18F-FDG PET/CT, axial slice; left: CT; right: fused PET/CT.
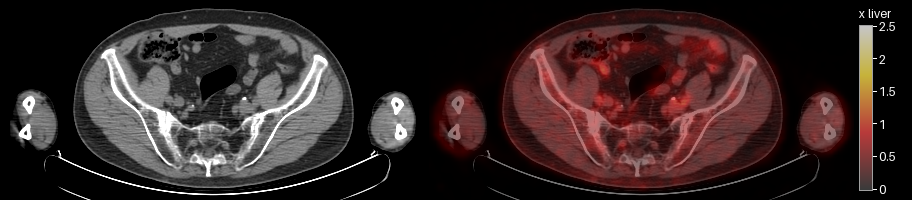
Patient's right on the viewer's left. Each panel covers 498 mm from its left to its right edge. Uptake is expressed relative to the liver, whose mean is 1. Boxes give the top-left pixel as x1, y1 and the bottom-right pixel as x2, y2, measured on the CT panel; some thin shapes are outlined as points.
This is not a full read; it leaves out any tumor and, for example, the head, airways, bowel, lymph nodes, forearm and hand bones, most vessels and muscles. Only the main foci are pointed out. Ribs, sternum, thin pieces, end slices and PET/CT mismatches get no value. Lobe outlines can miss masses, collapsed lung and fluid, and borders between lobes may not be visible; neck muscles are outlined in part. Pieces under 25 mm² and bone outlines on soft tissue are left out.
Pelvis.
Structures:
Left iliac artery: x1=249 y1=95 x2=257 y2=105
Right iliac artery: x1=166 y1=96 x2=172 y2=103
Left iliac vein: x1=238 y1=102 x2=254 y2=113
Right iliac vein: x1=174 y1=97 x2=183 y2=106
Left deep back muscles: x1=214 y1=166 x2=232 y2=176
Right deep back muscles: x1=181 y1=163 x2=202 y2=176; mean uptake 0.4 times the liver's
Left gluteus maximus: outline 307,136 313,136 315,140 301,155 261,173 244,173 275,148; mean uptake 0.3 times the liver's
Right gluteus maximus: outline 106,131 118,133 140,144 156,156 171,173 158,172 133,158 110,141; mean uptake 0.4 times the liver's
Left gluteus medius: outline 331,81 336,82 340,91 339,107 333,120 323,128 304,131 272,145 272,140 281,128 309,111 323,98; mean uptake 0.3 times the liver's
Right gluteus medius: outline 89,77 95,79 100,91 112,106 142,128 145,141 118,130 103,128 92,119 84,94; mean uptake 0.4 times the liver's
Left gluteus minimus: outline 324,73 326,74 326,81 318,102 299,116 288,119 291,114 301,109 313,98
Right gluteus minimus: outline 100,64 105,67 110,87 133,111 135,117 119,109 106,98 97,73
Left iliopsoas: x1=256 y1=63 x2=310 y2=108; mean uptake 0.4 times the liver's
Right iliopsoas: x1=123 y1=64 x2=168 y2=105; mean uptake 0.5 times the liver's
Left ilium: outline 316,55 322,57 327,64 311,100 281,121 254,162 238,169 244,165 240,158 253,137 256,115 291,100 309,75; mean uptake 0.5 times the liver's
Right ilium: outline 108,49 114,50 115,58 134,93 144,102 164,112 165,131 174,152 169,161 171,164 167,164 156,152 137,112 115,94 109,67 101,57; mean uptake 0.6 times the liver's
Sacrum: x1=165 y1=115 x2=256 y2=175; mean uptake 0.3 times the liver's